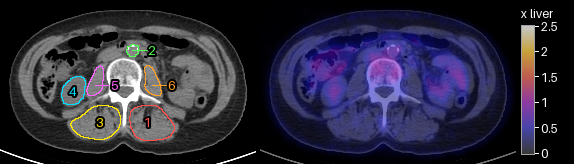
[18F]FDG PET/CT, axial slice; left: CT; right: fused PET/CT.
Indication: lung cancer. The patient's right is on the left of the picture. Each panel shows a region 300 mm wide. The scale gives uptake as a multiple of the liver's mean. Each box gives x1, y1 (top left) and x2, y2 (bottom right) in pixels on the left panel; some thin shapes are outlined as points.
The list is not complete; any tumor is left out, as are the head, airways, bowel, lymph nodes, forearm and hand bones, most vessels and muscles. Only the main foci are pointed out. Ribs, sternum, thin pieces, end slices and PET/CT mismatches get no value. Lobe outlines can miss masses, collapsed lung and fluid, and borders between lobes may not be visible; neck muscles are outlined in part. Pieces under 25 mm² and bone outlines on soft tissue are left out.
The slice passes through the abdomen.
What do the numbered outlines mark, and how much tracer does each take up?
1: left deep back muscles, mean uptake 0.2 times the liver's
2: aorta
3: right deep back muscles, mean uptake 0.3 times the liver's
4: right kidney
5: right psoas, mean uptake 0.3 times the liver's
6: left psoas, mean uptake 0.2 times the liver's
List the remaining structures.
Vertebra: outline 118,59 137,63 141,72 138,88 158,101 143,99 141,96 130,100 126,105 123,125 121,102 112,101 109,96 101,98 110,91 107,69; mean uptake 0.8 times the liver's